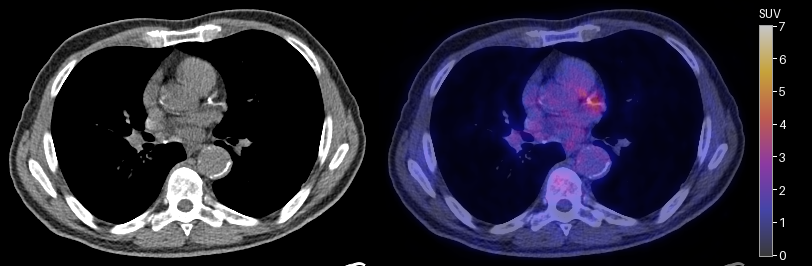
FDG PET/CT, axial view; left: CT; right: fused PET/CT.
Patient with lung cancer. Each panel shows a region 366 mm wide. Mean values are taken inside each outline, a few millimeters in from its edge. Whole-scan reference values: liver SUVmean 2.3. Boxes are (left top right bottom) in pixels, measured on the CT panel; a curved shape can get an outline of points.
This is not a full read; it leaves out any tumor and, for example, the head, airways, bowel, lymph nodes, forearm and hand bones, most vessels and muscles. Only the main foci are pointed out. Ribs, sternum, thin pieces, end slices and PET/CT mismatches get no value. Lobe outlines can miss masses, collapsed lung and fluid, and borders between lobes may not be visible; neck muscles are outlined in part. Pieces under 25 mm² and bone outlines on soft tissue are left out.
Chest.
Left lower lobe (214 121 322 216) and (214 130 233 139): SUVmean about 0.3, well below the liver. The right lower lobe is at (60 141 185 223), SUVmean about 0.4, well below the liver. Right middle lobe, (51 53 153 160), SUVmean about 0.4, well below the liver. Left upper lobe (179 30 322 137): SUVmean about 0.4, well below the liver. Right upper lobe: (97 47 171 69). The left atrium is at (171 110 208 139), SUVmean about 2.0, similar to the liver. Right atrium (142 73 158 108): SUVmean about 1.5, below the liver. Aorta, (197 146 230 177) and (160 84 195 111), SUVmean about 1.8, below the liver. The junction of the right ventricular outflow tract and the main pulmonary artery is at (179 56 215 94), SUVmean about 1.6, below the liver. Left deep back muscles (192 223 238 242): SUVmean about 0.9. Right deep back muscles, (139 224 182 243), SUVmean about 0.9. The left scapula is at (329 144 347 169). Right scapula outline 30,160 35,161 40,166 55,196 51,195 32,174 29,166: SUVmean about 1.2. Sternum: (160 27 205 45). Vertebrae (parts of two levels), (152 167 221 229) and (182 224 191 234), SUVmean about 1.8. Right ribs at (51 63 73 95) and (45 135 56 171) and outline 68,198 78,201 90,213 91,222 96,228 88,225 75,214 69,205 and (112 213 153 233). Left ribs: (289 40 319 72) and (319 120 330 165) and outline 302,190 307,190 307,194 301,205 287,219 279,222 283,207 and outline 207,195 213,203 252,218 256,223 247,225 229,222 215,210 212,203 206,202.